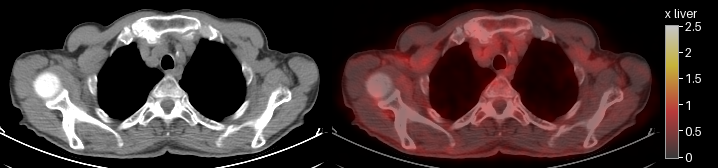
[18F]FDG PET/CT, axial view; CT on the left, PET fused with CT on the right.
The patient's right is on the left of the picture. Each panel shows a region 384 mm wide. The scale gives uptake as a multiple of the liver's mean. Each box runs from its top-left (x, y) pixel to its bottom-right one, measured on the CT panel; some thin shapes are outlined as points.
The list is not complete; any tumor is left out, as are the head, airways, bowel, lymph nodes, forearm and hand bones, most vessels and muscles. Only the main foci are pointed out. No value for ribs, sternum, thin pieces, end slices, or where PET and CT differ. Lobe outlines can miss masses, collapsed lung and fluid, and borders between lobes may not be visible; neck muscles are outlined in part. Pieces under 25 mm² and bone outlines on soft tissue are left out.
Chest.
Upper lobe of the left lung, (179, 39) to (244, 120), about 0.2 x liver. Upper lobe of the right lung, (98, 43) to (162, 118), about 0.2 x liver. The left paraspinal muscles are at (172, 120) to (195, 138), about 0.3 x liver. Right paraspinal muscles, (139, 118) to (163, 137), about 0.3 x liver. The left clavicle is at (185, 33) to (193, 37). Right clavicle at (141, 32) to (157, 42). Right humerus at (33, 72) to (64, 101). The left scapula is at outline (280, 86) (290, 92) (290, 99) (274, 109) (262, 133) (264, 142) (261, 145) (252, 145) (255, 136) (252, 125) (244, 126) (224, 137) (230, 126) (259, 116) (271, 93), about 0.3 x liver. The right scapula is at outline (65, 90) (74, 104) (81, 107) (88, 116) (114, 130) (122, 142) (103, 127) (79, 120) (74, 123) (73, 129) (82, 147) (72, 147) (62, 126) (63, 114) (46, 104) (46, 101), about 0.3 x liver. The sternum is at (138, 15) to (198, 36). The vertebrae (parts of two levels) are at (153, 76) to (182, 97) and (170, 101) to (195, 125) and (140, 102) to (163, 124), about 0.6 x liver. The right ribs are at (89, 77) to (97, 94) and outline (151, 96) (154, 100) (153, 104) (144, 111) (138, 121) (123, 127) (121, 125) (129, 117) (138, 112) and (97, 109) to (109, 121). Left ribs at (213, 34) to (223, 41) and (242, 66) to (251, 84) and outline (184, 94) (189, 104) (201, 116) (221, 124) (223, 127) (215, 129) (197, 121) (192, 112) (182, 104) (181, 100) and (234, 102) to (247, 118).